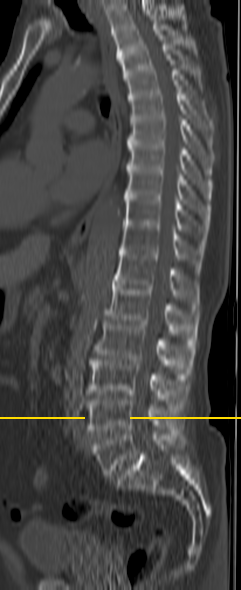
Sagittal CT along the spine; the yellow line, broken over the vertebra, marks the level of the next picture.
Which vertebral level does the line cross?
Level: L4.
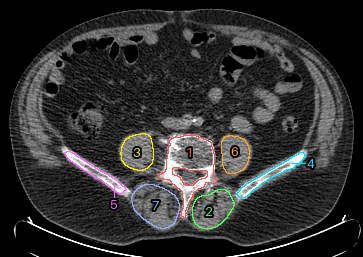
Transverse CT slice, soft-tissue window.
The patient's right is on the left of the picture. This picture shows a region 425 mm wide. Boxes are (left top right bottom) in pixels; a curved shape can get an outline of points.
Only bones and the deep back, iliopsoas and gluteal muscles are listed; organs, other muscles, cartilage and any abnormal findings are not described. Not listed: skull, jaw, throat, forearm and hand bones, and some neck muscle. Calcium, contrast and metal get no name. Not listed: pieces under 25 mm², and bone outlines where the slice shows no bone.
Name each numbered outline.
1: L4 vertebra
2: left deep back muscles
3: right psoas
4: left ilium
5: right ilium
6: left psoas
7: right deep back muscles